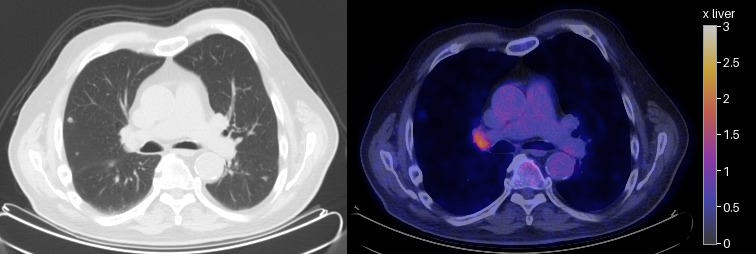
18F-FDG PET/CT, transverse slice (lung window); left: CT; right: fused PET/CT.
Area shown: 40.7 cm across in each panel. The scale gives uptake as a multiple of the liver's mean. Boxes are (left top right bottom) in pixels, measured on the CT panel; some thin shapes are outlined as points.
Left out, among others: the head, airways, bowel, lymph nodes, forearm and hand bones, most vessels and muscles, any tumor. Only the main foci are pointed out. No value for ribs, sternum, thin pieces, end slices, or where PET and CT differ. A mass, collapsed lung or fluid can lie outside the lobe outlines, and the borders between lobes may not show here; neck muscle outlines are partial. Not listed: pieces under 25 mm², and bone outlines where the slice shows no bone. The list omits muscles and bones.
The slice passes through the chest.
| Structure | Location | Uptake |
|---|---|---|
| lower lobe of the left lung | (205 151 277 210) | about 0.2 x liver |
| lower lobe of the right lung | (72 152 159 214) | about 0.3 x liver |
| upper lobe of the left lung | (173 33 279 157) | about 0.2 x liver |
| upper lobe of the right lung | (63 48 165 173) | about 0.2 x liver |
| aorta | (140 85 174 119) and (194 152 222 181) | about 0.8 x liver |
| pulmonary artery | outline 186,85 192,87 197,95 203,120 230,143 229,153 215,152 185,134 141,139 134,137 135,133 149,132 165,120 175,108 178,89 | about 0.7 x liver |
There is a focus of increased uptake in the chest, right of the midline, next to the upper lobe of the right lung (up to 2.1 x liver), at (123 132 137 147).